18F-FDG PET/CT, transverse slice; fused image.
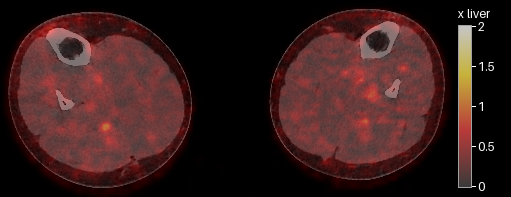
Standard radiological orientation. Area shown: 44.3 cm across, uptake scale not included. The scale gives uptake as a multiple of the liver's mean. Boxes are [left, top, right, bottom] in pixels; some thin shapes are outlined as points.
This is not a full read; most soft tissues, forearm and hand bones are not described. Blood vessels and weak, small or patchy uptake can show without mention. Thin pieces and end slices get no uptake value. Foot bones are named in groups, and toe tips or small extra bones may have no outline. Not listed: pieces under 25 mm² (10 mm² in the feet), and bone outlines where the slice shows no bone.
Lower legs.
| Structure | Location | Uptake |
|---|---|---|
| left fibula | [385, 79, 399, 97] | - |
| right fibula | [56, 90, 74, 110] | - |
| left tibia | [360, 21, 399, 58] | mean uptake 0.1 times the liver's |
| right tibia | [47, 27, 91, 64] | mean uptake 0.1 times the liver's |